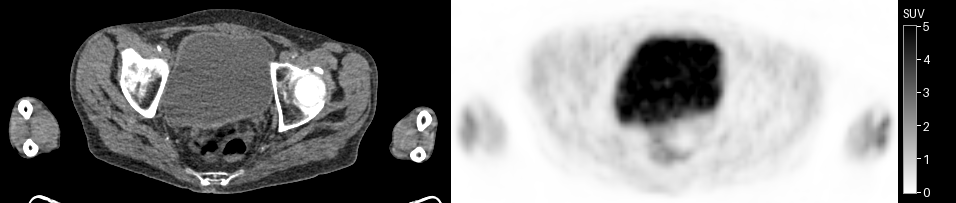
PET/CT with FDG, axial slice; CT on the left, PET in inverted gray scale on the right.
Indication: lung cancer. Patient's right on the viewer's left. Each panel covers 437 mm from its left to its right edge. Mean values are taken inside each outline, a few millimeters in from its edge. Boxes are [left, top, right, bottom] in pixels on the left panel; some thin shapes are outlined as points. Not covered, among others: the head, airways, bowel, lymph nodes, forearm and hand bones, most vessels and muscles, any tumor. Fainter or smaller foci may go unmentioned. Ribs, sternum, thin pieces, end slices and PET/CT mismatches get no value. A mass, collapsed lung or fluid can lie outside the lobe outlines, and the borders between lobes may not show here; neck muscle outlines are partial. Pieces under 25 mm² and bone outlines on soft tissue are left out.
The slice passes through the pelvis.
Urinary bladder, [167, 35, 270, 120], peak over SUV 5, where the scale ends. The left external iliac or femoral artery is at [292, 50, 298, 56]. Right external iliac or femoral artery: [155, 43, 163, 51]. Left external iliac or femoral vein: [279, 51, 291, 61]. Right external iliac or femoral vein: [161, 47, 169, 56]. Left gluteus maximus, outline 350,127 355,127 354,135 332,155 272,175 252,175 253,168 262,160 305,140 329,136, SUVmean about 0.6. Right gluteus maximus outline 87,110 94,111 122,133 166,154 180,165 184,175 175,175 110,149 88,119: SUVmean about 0.7. Left gluteus medius [330, 79, 366, 129]: SUVmean about 0.8. Right gluteus medius [78, 47, 114, 118] and [125, 122, 137, 130]: SUVmean about 1.0. Left gluteus minimus outline 344,68 349,68 352,73 351,92 343,106 328,118 322,119 322,111 341,89: SUVmean about 0.8. The right gluteus minimus is at outline 104,43 111,48 111,75 129,105 127,109 118,106 99,81 96,62, SUVmean about 0.8. The left iliopsoas is at [293, 48, 331, 67], SUVmean about 0.8. Right iliopsoas [118, 31, 160, 58]: SUVmean about 0.9. The left ilium and acetabulum are at [270, 62, 325, 132], SUVmean about 0.5. Right ilium and acetabulum, [121, 48, 169, 116], SUVmean about 0.7. The sacrum is at [187, 170, 240, 184]. Left femur [294, 73, 326, 105]: SUVmean about 0.4.